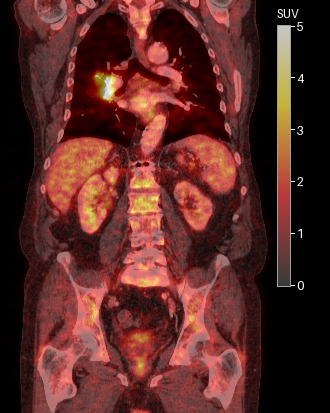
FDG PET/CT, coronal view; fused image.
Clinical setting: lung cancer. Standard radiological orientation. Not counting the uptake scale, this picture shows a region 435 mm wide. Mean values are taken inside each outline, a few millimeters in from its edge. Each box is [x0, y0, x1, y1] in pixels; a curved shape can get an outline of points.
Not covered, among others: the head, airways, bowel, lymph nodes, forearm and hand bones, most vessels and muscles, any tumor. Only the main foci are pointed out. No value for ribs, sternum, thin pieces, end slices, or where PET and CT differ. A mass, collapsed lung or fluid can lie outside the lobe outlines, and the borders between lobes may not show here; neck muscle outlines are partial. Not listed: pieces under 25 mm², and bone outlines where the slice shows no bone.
The plane lies in the back part of the trunk.
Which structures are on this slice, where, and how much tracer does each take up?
Anatomy and uptake:
- Left adrenal gland: [166, 164, 176, 172]
- Right adrenal gland: [109, 152, 118, 160]
- Urinary bladder: [134, 334, 146, 340]
- Left kidney: [174, 181, 211, 230]; SUVmean about 2.0
- Right kidney: [77, 174, 105, 232] and [103, 167, 118, 181]; SUVmean about 2.5
- Liver: [46, 137, 111, 212]; SUVmean about 2.2
- Left lower lobe: [163, 81, 227, 143]; SUVmean about 0.8
- Right lower lobe: [62, 99, 134, 145]; SUVmean about 0.7
- Right middle lobe: [71, 88, 101, 102]
- Left upper lobe: [152, 10, 217, 91]; SUVmean about 0.5
- Right upper lobe: [74, 13, 130, 89]; SUVmean about 0.5
- Spleen: [174, 134, 234, 193] and [176, 154, 185, 163]; SUVmean about 2.1
- Left atrium: [131, 94, 152, 110]; SUVmean about 2.8
- Aorta: [141, 114, 165, 155] and [147, 46, 167, 63]; SUVmean about 2.0
- Pulmonary artery: [157, 64, 179, 78] and [110, 81, 120, 90]; SUVmean about 1.4
- Left gluteus medius: [214, 267, 241, 343]; SUVmean about 0.8
- Right gluteus medius: [37, 264, 65, 348]; SUVmean about 0.9
- Left gluteus minimus: [204, 300, 222, 344]; SUVmean about 1.2
- Right gluteus minimus: outline 68,291 74,295 77,304 77,315 71,331 51,345 49,342 63,325; SUVmean about 1.2
- Left psoas: [160, 191, 187, 263]; SUVmean about 0.8
- Left iliopsoas: [188, 269, 208, 283]
- Right psoas: [101, 194, 125, 261]; SUVmean about 0.7
- Right iliopsoas: [73, 267, 101, 285]; SUVmean about 0.8
- Left ilium and acetabulum: outline 218,254 226,257 228,263 217,274 205,296 203,327 208,334 208,339 190,347 189,363 186,365 184,363 183,365 170,365 171,355 174,352 185,318 181,299 185,286 187,284 190,287 199,287 208,283 214,275 214,264; SUVmean about 1.8
- Left inferior pubic (ischiopubic) ramus and ischium: [150, 375, 161, 386]
- Right ilium and acetabulum: outline 65,251 69,253 70,271 80,285 84,287 98,287 101,283 102,285 97,320 100,325 108,361 92,359 93,344 86,337 76,335 74,331 78,315 78,300 70,279 66,275 62,264 57,260 58,253; SUVmean about 1.8
- Right inferior pubic (ischiopubic) ramus and ischium: [117, 374, 126, 385]
- Sacrum: [120, 267, 170, 286] and [176, 283, 180, 291]; SUVmean about 2.0
- Right clavicle: [81, 0, 94, 8]
- Left femur: [185, 339, 241, 408]; SUVmean about 1.1
- Right femur: [37, 332, 96, 412]; SUVmean about 1.1
- Left humerus: [210, 0, 231, 6]
- Right humerus: [34, 0, 65, 23]; SUVmean about 0.7
- Left scapula: [206, 0, 227, 25] and [234, 69, 240, 110] and [190, 0, 198, 6]; SUVmean about 1.4
- Right scapula: [50, 14, 65, 29] and [76, 2, 85, 13]; SUVmean about 1.3
- Vertebrae (parts of 9 levels): [124, 0, 130, 1] and [127, 0, 154, 22] and [133, 22, 147, 36] and [139, 160, 142, 162] and [147, 161, 153, 164] and [129, 167, 158, 186] and [127, 193, 161, 211] and [127, 214, 161, 235] and [131, 235, 163, 252] and [123, 252, 165, 268]; SUVmean about 2.3
- Right ribs: [118, 4, 126, 10] and [80, 23, 88, 35] and [71, 47, 76, 55] and [68, 62, 73, 71] and [68, 77, 72, 85] and [66, 92, 71, 101] and [63, 109, 69, 120] and [57, 129, 62, 141] and [44, 157, 48, 168] and [40, 184, 44, 192]
- Left ribs: [154, 2, 161, 6] and [184, 10, 196, 25] and [201, 32, 206, 41] and [209, 49, 213, 57] and [213, 64, 217, 73] and [217, 83, 222, 91] and [220, 100, 224, 111] and [224, 122, 230, 133] and [235, 152, 239, 163] and [241, 186, 245, 194] and [233, 214, 237, 220]
Focal uptake in the right lung field, in or next to the right lower lobe, at [94, 72, 112, 100]: peak over SUV 5, where the scale ends.